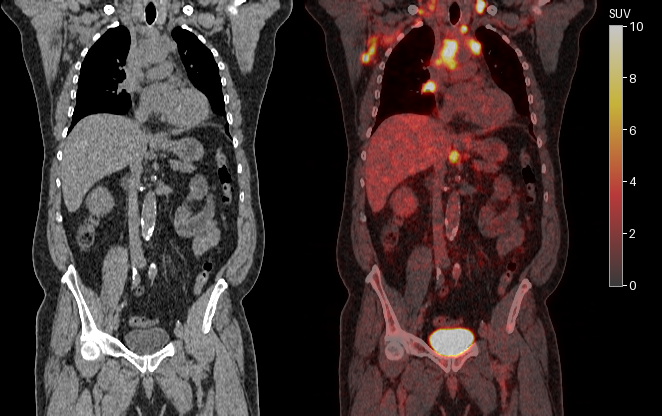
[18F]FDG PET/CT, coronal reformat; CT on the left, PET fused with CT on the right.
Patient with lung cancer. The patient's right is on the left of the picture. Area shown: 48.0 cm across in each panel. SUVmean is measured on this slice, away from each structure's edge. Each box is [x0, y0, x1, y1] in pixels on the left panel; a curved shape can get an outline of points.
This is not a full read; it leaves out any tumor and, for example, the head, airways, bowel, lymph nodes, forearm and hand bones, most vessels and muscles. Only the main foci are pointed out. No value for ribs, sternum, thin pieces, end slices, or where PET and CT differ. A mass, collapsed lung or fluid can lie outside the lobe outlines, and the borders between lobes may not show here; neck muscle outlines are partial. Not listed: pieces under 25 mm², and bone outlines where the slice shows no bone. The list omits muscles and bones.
The plane lies in the middle of the trunk.
Urinary bladder, [125, 328, 168, 353], peak above SUV 10, the top of the scale. The right kidney is at [86, 186, 113, 214], SUVmean 2.4. Liver [61, 114, 147, 211] and [172, 131, 179, 134]: SUVmean 2.6. Left lower lobe at [225, 129, 228, 134]. Right lower lobe, outline 87,99 99,99 112,105 128,105 130,103 130,106 125,113 109,113 108,111 88,113 81,117 68,132 77,101 86,101, SUVmean 0.6. The right middle lobe is at [76, 81, 130, 104], SUVmean 0.6. Left upper lobe, [172, 28, 224, 115], SUVmean 0.5. The right upper lobe is at [78, 26, 130, 87], SUVmean 0.5. The pancreas is at [171, 159, 195, 171], SUVmean 1.6. Stomach [157, 137, 203, 162]: SUVmean 1.8; in or next to it: peak SUV 4.3 in this picture. The left thyroid lobe is at [156, 0, 166, 23], SUVmean 1.4. The right thyroid lobe is at [136, 0, 143, 21], SUVmean 1.8. The myocardium is at outline 183,86 196,88 207,99 207,115 197,125 176,126 166,121 166,116 173,120 191,120 196,117 200,110 199,99 195,95 181,93 180,88, SUVmean 1.4. The left atrium is at [141, 82, 177, 113], SUVmean 1.6. Right atrium at [139, 107, 146, 113]. Left ventricle, [166, 92, 199, 119], SUVmean 1.7. The aorta is at [141, 189, 155, 235] and [148, 47, 165, 61], SUVmean 1.7. The left iliac artery is at [148, 262, 156, 278], SUVmean 2.2. Left external iliac artery: [176, 320, 180, 325]. Right iliac artery at [131, 268, 139, 288] and [115, 302, 124, 310]. Left common iliac vein: [138, 257, 146, 269]. Left external iliac or femoral vein at [174, 324, 181, 336]. The right external iliac vein is at [112, 313, 118, 329]. The right common iliac vein is at [131, 251, 138, 267]. Inferior vena cava, [128, 150, 140, 252] and [131, 111, 147, 140], SUVmean 1.7. The portal and splenic vein is at [172, 167, 175, 170]. The pulmonary artery is at [145, 62, 171, 78], SUVmean 1.8.
Focal uptake in the chest, right of the midline, next to the right middle lobe and the right upper lobe, at [117, 81, 132, 93]: peak above SUV 10, the top of the scale. A focus of increased uptake lies in the lower neck, left of the midline, at [170, 0, 181, 14]; peak above SUV 10, the top of the scale. There is a focus of increased uptake in the chest, near the midline, next to the aorta and the pulmonary artery (peak above SUV 10, the top of the scale), at [129, 37, 154, 70]. There is a focus of increased uptake in the chest, left of the midline, next to the left upper lobe and the aorta (peak above SUV 10, the top of the scale), at [160, 37, 177, 55]. There is a focus of increased uptake at the level of the chest, 13 cm right of the midline (peak above SUV 10, the top of the scale), at [57, 36, 74, 63]. There is a focus of increased uptake in the lower neck or upper chest, near the midline, next to the left thyroid lobe (peak above SUV 10, the top of the scale), at [155, 24, 163, 35].
There is also increased uptake at [144, 150, 155, 164] (peak SUV 8.8 in this picture).